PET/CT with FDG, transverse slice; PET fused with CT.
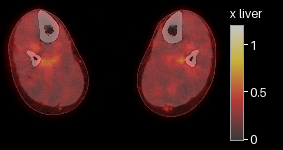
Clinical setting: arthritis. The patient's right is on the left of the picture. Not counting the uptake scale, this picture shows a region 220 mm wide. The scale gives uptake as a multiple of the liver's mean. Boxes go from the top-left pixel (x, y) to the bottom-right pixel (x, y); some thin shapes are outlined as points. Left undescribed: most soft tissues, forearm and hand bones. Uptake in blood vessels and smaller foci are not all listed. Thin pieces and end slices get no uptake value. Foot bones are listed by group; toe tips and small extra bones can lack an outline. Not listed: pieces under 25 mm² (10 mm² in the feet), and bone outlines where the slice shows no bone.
Lower legs.
Left fibula at (186, 50) to (197, 66). Right fibula at (27, 50) to (40, 66). Left tibia (163, 12) to (183, 43): mean uptake 0.1 times the liver's. Right tibia, (38, 10) to (59, 43), mean uptake 0.1 times the liver's.